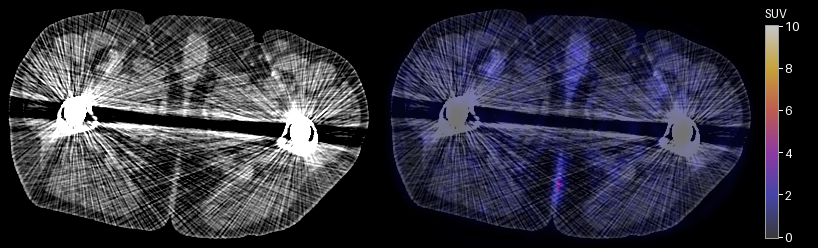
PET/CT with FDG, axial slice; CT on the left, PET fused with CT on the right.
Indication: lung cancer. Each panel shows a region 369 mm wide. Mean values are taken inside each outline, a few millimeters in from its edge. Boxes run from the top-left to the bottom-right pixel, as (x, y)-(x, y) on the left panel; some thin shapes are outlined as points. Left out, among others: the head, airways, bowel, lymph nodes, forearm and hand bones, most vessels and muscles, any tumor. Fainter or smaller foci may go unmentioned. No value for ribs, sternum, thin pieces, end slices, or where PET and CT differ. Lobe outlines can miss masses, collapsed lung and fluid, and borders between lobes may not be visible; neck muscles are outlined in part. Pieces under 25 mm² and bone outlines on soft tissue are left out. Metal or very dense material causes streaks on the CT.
Upper thighs.
Outlined structures:
- Left gluteus maximus: (204, 178)-(289, 225); SUVmean about 0.7
- Right gluteus maximus: (55, 154)-(135, 211); SUVmean about 0.6
- Left femur: (277, 112)-(317, 157); SUVmean about 0.3
- Right femur: (55, 94)-(95, 135); SUVmean about 0.3